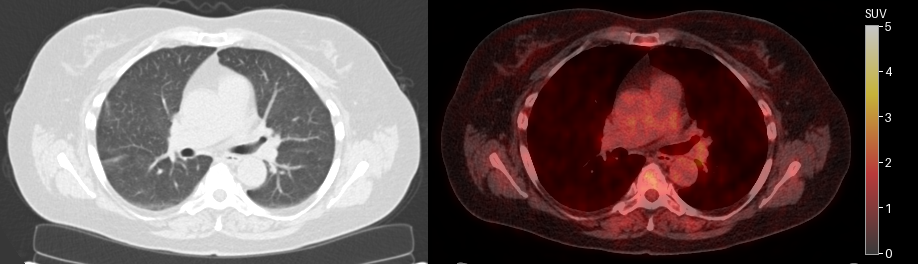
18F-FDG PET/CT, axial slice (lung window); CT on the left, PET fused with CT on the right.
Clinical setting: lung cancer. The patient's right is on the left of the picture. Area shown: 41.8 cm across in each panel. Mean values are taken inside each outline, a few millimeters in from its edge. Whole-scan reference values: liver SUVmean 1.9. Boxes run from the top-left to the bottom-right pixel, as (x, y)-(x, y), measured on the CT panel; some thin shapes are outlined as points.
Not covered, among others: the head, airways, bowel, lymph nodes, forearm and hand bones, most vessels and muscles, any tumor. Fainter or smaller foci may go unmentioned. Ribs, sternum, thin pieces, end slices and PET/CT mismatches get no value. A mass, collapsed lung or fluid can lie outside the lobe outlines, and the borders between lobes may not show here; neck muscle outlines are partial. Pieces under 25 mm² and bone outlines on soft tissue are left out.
The slice passes through the chest.
Structures:
- Left lower lobe: (246, 151)-(333, 208); SUVmean 0.7, well below the liver
- Right lower lobe: (98, 149)-(211, 210); SUVmean 0.7, well below the liver
- Right middle lobe: (97, 97)-(168, 150)
- Left upper lobe: (217, 48)-(335, 153); SUVmean 0.6, well below the liver
- Right upper lobe: (98, 46)-(214, 130) and (97, 135)-(121, 151) and (157, 139)-(167, 148); SUVmean 0.5, well below the liver
- Aorta: (183, 89)-(218, 122) and (237, 157)-(265, 187); SUVmean 1.6, below the liver
- Pulmonary artery: (171, 75)-(247, 148) and (265, 145)-(276, 158); SUVmean 1.5, below the liver
- Left deep back muscles: (223, 211)-(262, 231); SUVmean 1.1
- Right deep back muscles: (174, 209)-(213, 231); SUVmean 1.3
- Left scapula: (329, 161)-(367, 205)
- Right scapula: (58, 153)-(94, 196)
- Sternum: (194, 33)-(229, 46)
- Vertebrae (parts of two levels): (206, 165)-(238, 199) and outline (206, 186) (210, 186) (211, 198) (215, 202) (221, 203) (228, 198) (239, 200) (250, 213) (246, 215) (228, 204) (224, 207) (206, 205) (201, 210) (189, 213) (189, 206) (205, 195) and (215, 217)-(221, 230)
- Right ribs: (117, 46)-(150, 76) and (94, 94)-(104, 107) and (86, 114)-(94, 128) and (89, 146)-(105, 187) and (178, 184)-(204, 212) and (135, 214)-(153, 219)
- Left ribs: (285, 57)-(316, 87) and (326, 100)-(338, 114) and (336, 123)-(344, 139) and outline (337, 160) (335, 176) (321, 198) (301, 215) (291, 219) (257, 215) (235, 192) (239, 185) (245, 196) (265, 212) (279, 217) (294, 216) (316, 201) (320, 188)